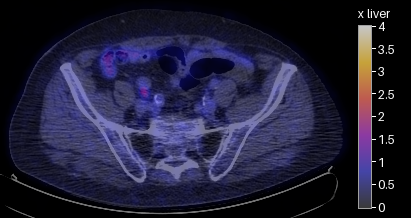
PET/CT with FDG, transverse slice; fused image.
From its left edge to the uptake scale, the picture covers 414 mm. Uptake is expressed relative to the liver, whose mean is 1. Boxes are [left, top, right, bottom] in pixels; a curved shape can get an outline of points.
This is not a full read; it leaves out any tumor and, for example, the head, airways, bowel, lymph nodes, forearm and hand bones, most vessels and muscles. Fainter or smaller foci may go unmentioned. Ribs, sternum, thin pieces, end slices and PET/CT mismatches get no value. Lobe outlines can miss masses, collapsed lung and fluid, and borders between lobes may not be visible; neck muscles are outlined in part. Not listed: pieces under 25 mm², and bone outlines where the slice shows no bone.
The slice passes through the pelvis.
Outlined structures:
Left iliac artery: [210, 79, 217, 87]
Right iliac artery: [154, 94, 162, 103]
Left iliac vein: [202, 100, 215, 112]
Right iliac vein: [135, 100, 148, 112]
Left paraspinal muscles: [184, 170, 203, 183]
Right paraspinal muscles: [149, 170, 171, 184]; about 0.4 x liver
Left gluteus maximus: [229, 149, 293, 181]; about 0.3 x liver
Right gluteus maximus: outline 51,152 69,154 106,167 121,175 127,183 124,187 118,187 97,181 52,160 49,156; about 0.3 x liver
Left gluteus medius: [240, 84, 310, 159]; about 0.3 x liver
Right gluteus medius: [42, 88, 111, 162]; about 0.4 x liver
Left gluteus minimus: [267, 92, 289, 119]
Right gluteus minimus: outline 59,79 63,81 72,100 92,127 78,121 64,107 57,90; about 0.5 x liver
Left iliacus muscle: outline 275,71 277,78 265,105 248,118 231,120 229,112 235,104 246,97 259,94 268,77; about 0.3 x liver
Left psoas muscle: [213, 80, 236, 106]; about 0.3 x liver
Right iliopsoas muscle: [79, 75, 134, 122]; about 0.3 x liver
Left iliac bone: outline 282,64 293,65 296,69 290,76 281,99 249,132 230,169 213,180 209,169 212,161 221,152 228,135 228,127 250,119 265,107; about 0.4 x liver
Right iliac bone: outline 66,63 70,64 88,101 96,111 123,128 122,137 144,170 142,181 138,182 126,173 101,131 78,107 60,69; about 0.5 x liver
Sacrum: [124, 121, 227, 178]; about 0.3 x liver